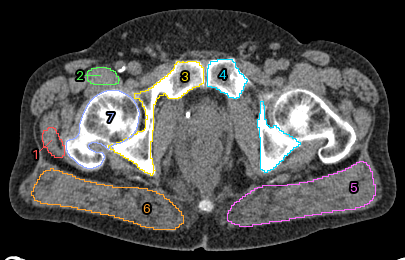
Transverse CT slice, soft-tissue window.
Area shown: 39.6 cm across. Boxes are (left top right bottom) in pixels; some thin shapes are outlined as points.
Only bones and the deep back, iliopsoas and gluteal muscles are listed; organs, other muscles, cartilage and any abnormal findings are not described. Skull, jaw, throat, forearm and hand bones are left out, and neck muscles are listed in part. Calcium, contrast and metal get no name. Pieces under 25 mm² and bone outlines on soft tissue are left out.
Pelvis.
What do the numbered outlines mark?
1: right gluteus medius
2: right iliopsoas
3: right hip bone
4: left hip bone
5: left gluteus maximus
6: right gluteus maximus
7: right femur
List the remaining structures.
Coccyx or lowest sacrum: (199 199 212 210)
Left femur: (273 88 355 162)
Left iliopsoas: (290 64 324 93)